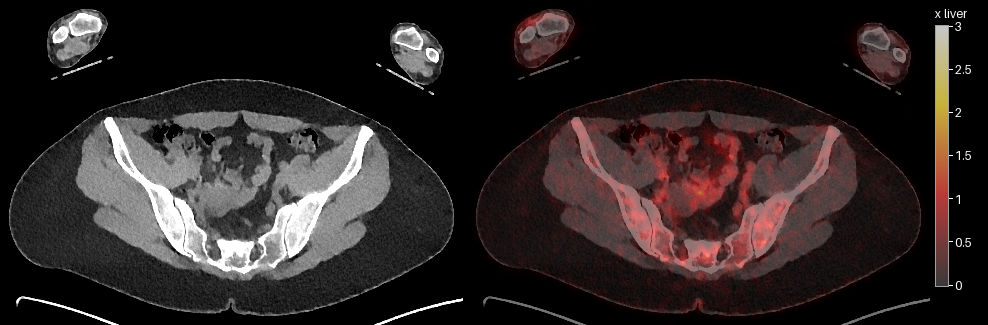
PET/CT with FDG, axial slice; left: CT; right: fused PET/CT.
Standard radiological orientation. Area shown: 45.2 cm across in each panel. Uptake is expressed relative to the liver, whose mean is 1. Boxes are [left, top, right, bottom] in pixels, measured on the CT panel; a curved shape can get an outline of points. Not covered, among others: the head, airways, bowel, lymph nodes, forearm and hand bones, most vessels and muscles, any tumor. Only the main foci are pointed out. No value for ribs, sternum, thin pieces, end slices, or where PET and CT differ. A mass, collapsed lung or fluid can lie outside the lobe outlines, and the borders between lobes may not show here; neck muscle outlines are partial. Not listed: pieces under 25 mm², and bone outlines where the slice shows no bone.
Pelvis.
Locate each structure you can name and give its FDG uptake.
Anatomy and uptake:
- Left iliac artery: [279, 161, 285, 168]
- Right iliac artery: [188, 155, 194, 165]
- Left iliac vein: [275, 172, 285, 188]
- Right iliac vein: [189, 164, 198, 177]
- Left gluteus maximus: outline 356,222 361,222 364,227 356,242 301,271 282,274 283,267 293,263 314,244 333,238; mean uptake 0.1 times the liver's
- Right gluteus maximus: outline 100,207 113,210 176,250 187,261 187,268 166,262 98,223 94,210; mean uptake 0.2 times the liver's
- Left gluteus medius: outline 376,149 384,153 387,164 387,186 378,203 330,231 315,235 323,212 342,190 366,174; mean uptake 0.2 times the liver's
- Right gluteus medius: outline 86,144 94,147 97,158 115,178 147,202 156,219 156,228 148,228 128,212 91,197 78,185 78,166; mean uptake 0.2 times the liver's
- Left gluteus minimus: [352, 152, 370, 181]
- Right gluteus minimus: outline 102,132 107,136 114,160 136,182 136,186 106,168 98,152 97,138; mean uptake 0.2 times the liver's
- Left iliopsoas: [282, 136, 356, 194]; mean uptake 0.2 times the liver's
- Right iliopsoas: [125, 133, 188, 185]; mean uptake 0.2 times the liver's
- Left ilium: outline 362,126 371,128 372,133 361,151 360,168 326,198 305,245 297,253 287,256 286,229 293,206 307,195 328,188 342,173 352,157; mean uptake 0.7 times the liver's
- Right ilium: outline 107,117 116,123 134,164 173,197 173,205 183,224 183,250 178,251 161,230 146,189 118,162 114,141 104,124; mean uptake 0.6 times the liver's
- Sacrum: outline 175,201 185,204 192,222 203,235 203,248 212,260 221,256 221,241 251,244 249,256 253,261 259,260 266,251 263,238 275,228 279,211 291,209 283,229 285,257 274,268 258,266 245,274 232,269 223,271 209,263 193,260 184,250 186,226; mean uptake 0.6 times the liver's